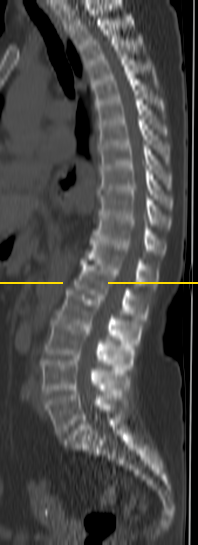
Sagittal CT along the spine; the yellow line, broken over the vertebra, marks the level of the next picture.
The line crosses the L1 vertebral body.
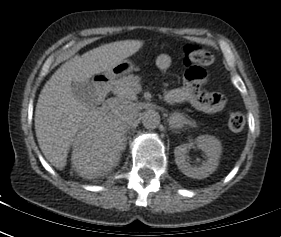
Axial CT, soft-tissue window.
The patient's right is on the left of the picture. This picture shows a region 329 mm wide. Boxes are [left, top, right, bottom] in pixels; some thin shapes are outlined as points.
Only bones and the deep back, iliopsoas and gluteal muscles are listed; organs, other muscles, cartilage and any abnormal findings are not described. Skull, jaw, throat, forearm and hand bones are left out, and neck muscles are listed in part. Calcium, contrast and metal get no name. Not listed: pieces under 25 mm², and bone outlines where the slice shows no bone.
The part of T12 is at [133, 183, 156, 205]. The L1 vertebra is at [117, 134, 165, 188]. Left 9th rib: [234, 79, 246, 92]. Left 10th rib at [249, 114, 253, 130]. The left 11th rib is at [225, 167, 237, 181]. Left 12th rib at [178, 190, 194, 196]. Right 10th rib: [28, 102, 32, 119]. Right 11th rib at [39, 156, 52, 173]. The right 12th rib is at [83, 186, 101, 191]. Left deep back muscles: [150, 190, 204, 212]. Right deep back muscles: [84, 187, 133, 208].